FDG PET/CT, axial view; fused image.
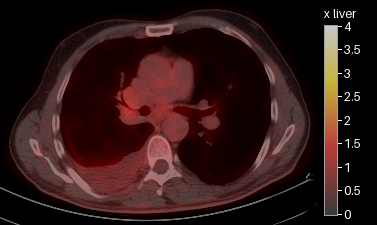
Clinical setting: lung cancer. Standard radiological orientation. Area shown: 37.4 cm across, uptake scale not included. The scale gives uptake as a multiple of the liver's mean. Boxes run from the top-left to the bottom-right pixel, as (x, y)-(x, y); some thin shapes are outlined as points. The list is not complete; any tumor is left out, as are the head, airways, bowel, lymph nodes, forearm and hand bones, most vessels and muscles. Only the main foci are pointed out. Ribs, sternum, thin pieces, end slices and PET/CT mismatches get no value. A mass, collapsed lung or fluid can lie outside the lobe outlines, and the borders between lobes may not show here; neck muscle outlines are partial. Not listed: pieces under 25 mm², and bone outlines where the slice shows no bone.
Chest.
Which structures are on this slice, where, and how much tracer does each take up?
Structures:
Left lower lobe: (179, 121)-(263, 184); mean uptake 0.2 times the liver's
Right lower lobe: (63, 123)-(153, 166); mean uptake 0.5 times the liver's
Left upper lobe: (163, 28)-(270, 140); mean uptake 0.2 times the liver's
Right upper lobe: (60, 38)-(162, 133); mean uptake 0.3 times the liver's
Aorta: (138, 55)-(169, 84) and (163, 114)-(188, 141); mean uptake 0.8 times the liver's
Pulmonary artery: (147, 60)-(192, 102) and (205, 117)-(218, 129); mean uptake 0.7 times the liver's
Left deep back muscles: (165, 179)-(196, 198); mean uptake 0.4 times the liver's
Right deep back muscles: (130, 181)-(156, 201); mean uptake 0.4 times the liver's
Left scapula: (273, 124)-(294, 153)
Right scapula: outline (31, 139) (37, 142) (40, 152) (48, 158) (55, 169) (69, 177) (71, 182) (66, 181) (55, 173) (49, 162) (43, 156) (34, 152) (30, 144)
Sternum: (146, 24)-(173, 36)
Vertebra: (143, 136)-(180, 184); mean uptake 0.8 times the liver's
Right ribs: (57, 74)-(68, 101) and (53, 115)-(58, 132) and (54, 141)-(63, 157) and (68, 169)-(100, 197)
Left ribs: (226, 29)-(251, 46) and (265, 65)-(274, 83) and (271, 101)-(276, 121) and (254, 139)-(269, 169)
Focal uptake in the chest, right of the midline, at (125, 107)-(132, 114): peak uptake 1.4 times the liver's mean.